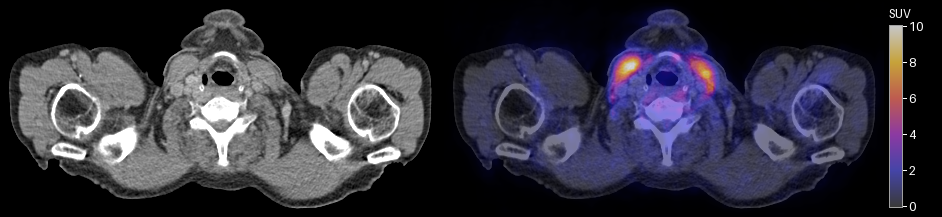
PET/CT with FDG, axial view; left: CT; right: fused PET/CT.
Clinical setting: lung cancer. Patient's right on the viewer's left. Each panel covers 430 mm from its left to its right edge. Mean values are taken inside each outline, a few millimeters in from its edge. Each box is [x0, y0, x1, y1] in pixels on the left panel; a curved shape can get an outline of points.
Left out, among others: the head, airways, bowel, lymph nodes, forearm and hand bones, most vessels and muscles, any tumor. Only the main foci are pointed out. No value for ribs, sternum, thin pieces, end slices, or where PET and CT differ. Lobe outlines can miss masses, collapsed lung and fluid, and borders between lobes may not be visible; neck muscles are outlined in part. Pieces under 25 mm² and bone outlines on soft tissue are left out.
Level of the lower cervical spine.
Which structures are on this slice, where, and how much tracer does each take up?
Left deep back muscles (part), [230, 136, 257, 164], SUVmean 1.0. Right deep back muscles (part) [181, 134, 212, 163]: SUVmean 1.2. Left clavicle, [309, 123, 349, 158], SUVmean 0.5. Right clavicle [98, 125, 138, 160]: SUVmean 0.6. The left humerus is at [347, 84, 399, 141], SUVmean 0.9. Right humerus, [51, 83, 100, 139], SUVmean 0.3. The left scapula is at [368, 147, 399, 164], SUVmean 0.4. The right scapula is at [52, 143, 84, 160], SUVmean 0.4. Cervical vertebrae (parts of two levels) [191, 98, 246, 120] and [227, 109, 238, 120] and outline 251,115 256,116 252,122 227,141 227,163 224,166 217,163 217,144 210,132 190,125 191,119 196,118 214,132 224,133 237,119: SUVmean 2.4.
Focal uptake in the lower neck, right of the midline, in front of the spine, at [166, 52, 208, 102]: peak above SUV 10, the top of the scale. There is a focus of increased uptake in the lower neck, left of the midline, in front of the spine (peak SUV 8.7 in this picture), at [240, 53, 271, 99]. Focal uptake in the lower neck, left of the midline, in front of the spine, at [228, 53, 237, 62]: peak SUV 3.8 in this picture. A focus of increased uptake lies in the lower neck, left of the midline, next to the spine, at [228, 89, 242, 102]; peak SUV 3.8 in this picture. A focus of increased uptake lies in the lower neck, right of the midline, next to the spine, at [201, 95, 207, 103]; peak SUV 3.0 in this picture.